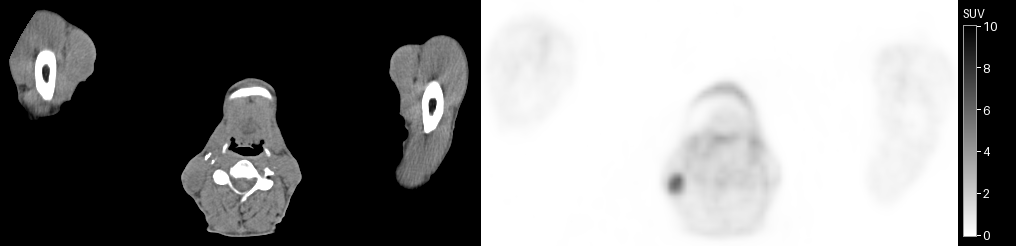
[18F]FDG PET/CT, transverse slice; left: CT; right: PET, darker meaning more uptake.
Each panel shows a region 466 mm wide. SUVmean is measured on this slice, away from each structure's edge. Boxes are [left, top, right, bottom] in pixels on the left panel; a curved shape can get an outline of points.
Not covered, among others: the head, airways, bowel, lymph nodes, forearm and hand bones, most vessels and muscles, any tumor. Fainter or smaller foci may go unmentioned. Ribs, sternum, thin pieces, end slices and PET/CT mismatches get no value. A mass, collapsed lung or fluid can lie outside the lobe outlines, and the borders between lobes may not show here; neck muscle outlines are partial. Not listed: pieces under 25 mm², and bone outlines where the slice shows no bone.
Level of the middle cervical spine.
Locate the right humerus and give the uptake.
At [35, 49, 55, 99]; mean SUV 0.5.
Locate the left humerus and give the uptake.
At [422, 81, 442, 132]; mean SUV 0.3.
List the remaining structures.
Cervical vertebrae (parts of two levels): [232, 161, 258, 177] and [265, 168, 273, 175] and [214, 170, 227, 183] and [242, 179, 271, 200]; mean SUV 1.8
Focal uptake at the level of the middle of the neck, far right of the midline, at [187, 174, 202, 193]: SUV up to 6.0 here. Focal uptake at the level of the middle of the neck, near the midline, in front of the spine, at [235, 137, 243, 139]: SUV up to 3.4 here.